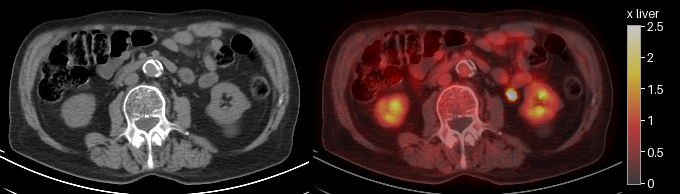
[18F]FDG PET/CT, axial view; CT on the left, PET fused with CT on the right.
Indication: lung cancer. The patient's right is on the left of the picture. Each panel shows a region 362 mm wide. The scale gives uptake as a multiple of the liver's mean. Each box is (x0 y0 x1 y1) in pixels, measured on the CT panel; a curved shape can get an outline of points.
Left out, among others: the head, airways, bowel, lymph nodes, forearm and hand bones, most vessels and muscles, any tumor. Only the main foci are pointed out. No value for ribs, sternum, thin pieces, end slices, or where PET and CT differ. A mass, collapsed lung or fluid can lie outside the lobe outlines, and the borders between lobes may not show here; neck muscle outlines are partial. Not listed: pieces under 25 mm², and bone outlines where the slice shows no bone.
Abdomen.
[{"structure": "left kidney", "location": "(206 82 249 123)", "uptake": "mean uptake 1.1 times the liver's"}, {"structure": "right kidney", "location": "(61 94 95 126)", "uptake": "mean uptake 1.3 times the liver's"}, {"structure": "aorta", "location": "(142 60 161 76)", "uptake": "mean uptake 0.8 times the liver's"}, {"structure": "inferior vena cava", "location": "(124 73 137 84)"}, {"structure": "left deep back muscles", "location": "(156 138 207 170)", "uptake": "mean uptake 0.3 times the liver's"}, {"structure": "right deep back muscles", "location": "(93 144 145 172)", "uptake": "mean uptake 0.5 times the liver's"}, {"structure": "left psoas", "location": "(173 97 189 127)", "uptake": "mean uptake 0.3 times the liver's"}, {"structure": "right psoas", "location": "(109 98 122 134)", "uptake": "mean uptake 0.4 times the liver's"}, {"structure": "vertebrae (parts of two levels)", "location": "(120 86 182 145) and (152 135 160 144) and (136 137 142 145) and (148 156 152 167)", "uptake": "mean uptake 0.7 times the liver's"}]
On PET there is increased uptake at (227 93 231 97), in or next to the left kidney (peak uptake 2.2 times the liver's mean).
Further areas of uptake in the abdomen or pelvis: (194 89 203 99); peak over 2.5 x liver, where the scale ends.